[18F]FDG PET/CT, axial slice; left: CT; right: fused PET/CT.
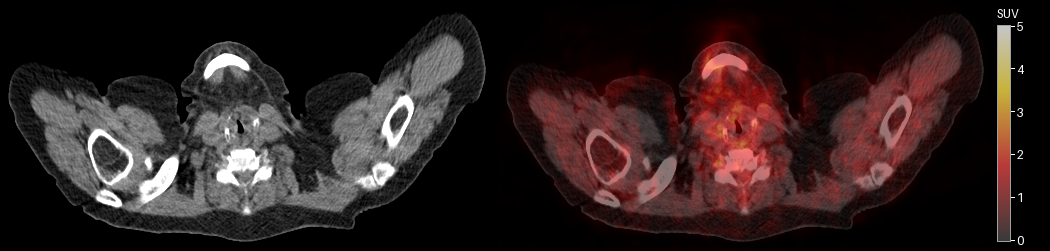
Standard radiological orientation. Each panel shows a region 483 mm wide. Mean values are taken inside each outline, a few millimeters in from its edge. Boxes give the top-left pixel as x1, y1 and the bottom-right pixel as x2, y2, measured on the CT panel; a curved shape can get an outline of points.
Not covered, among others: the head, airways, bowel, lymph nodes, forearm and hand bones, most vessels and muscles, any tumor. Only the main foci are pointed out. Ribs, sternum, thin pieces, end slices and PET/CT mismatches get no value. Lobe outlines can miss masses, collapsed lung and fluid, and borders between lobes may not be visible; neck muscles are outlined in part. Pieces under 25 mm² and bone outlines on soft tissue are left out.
Level of the lower cervical spine.
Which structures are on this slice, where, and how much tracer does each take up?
[{"structure": "left paraspinal muscles (part)", "location": "x1=254 y1=181 x2=280 y2=204", "uptake": "mean SUV 0.8"}, {"structure": "right paraspinal muscles (part)", "location": "x1=207 y1=182 x2=237 y2=206", "uptake": "mean SUV 0.8"}, {"structure": "left clavicle", "location": "x1=352 y1=176 x2=375 y2=187"}, {"structure": "right clavicle", "location": "x1=136 y1=156 x2=177 y2=201", "uptake": "mean SUV 0.6"}, {"structure": "left humerus", "location": "x1=381 y1=94 x2=413 y2=150", "uptake": "mean SUV 0.8"}, {"structure": "right humerus", "location": "x1=88 y1=129 x2=133 y2=186", "uptake": "mean SUV 0.8"}, {"structure": "left scapula", "location": "x1=372 y1=161 x2=394 y2=184", "uptake": "mean SUV 0.6"}, {"structure": "right scapula", "location": "x1=98 y1=186 x2=120 y2=207 and x1=145 y1=157 x2=151 y2=169"}, {"structure": "cervical vertebrae (parts of two levels)", "location": "x1=222 y1=150 x2=269 y2=171 and x1=256 y1=166 x2=270 y2=176 and x1=218 y1=170 x2=234 y2=177 and x1=252 y1=175 x2=269 y2=185 and x1=216 y1=177 x2=238 y2=185", "uptake": "mean SUV 1.5"}]